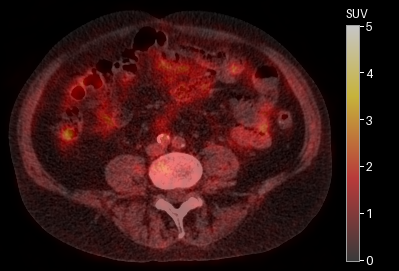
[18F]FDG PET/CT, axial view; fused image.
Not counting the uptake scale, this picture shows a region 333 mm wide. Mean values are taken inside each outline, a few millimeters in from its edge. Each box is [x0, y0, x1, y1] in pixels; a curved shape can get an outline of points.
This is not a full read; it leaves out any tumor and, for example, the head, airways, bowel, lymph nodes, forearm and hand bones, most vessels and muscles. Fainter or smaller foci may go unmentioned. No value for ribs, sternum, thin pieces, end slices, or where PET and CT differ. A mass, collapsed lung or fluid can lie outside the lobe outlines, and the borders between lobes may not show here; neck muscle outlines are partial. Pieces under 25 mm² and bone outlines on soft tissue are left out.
Level of the iliac crests.
[{"structure": "left common iliac artery", "location": "[172, 136, 185, 149]"}, {"structure": "right common iliac artery", "location": "[156, 134, 169, 145]"}, {"structure": "left deep back muscles", "location": "[187, 207, 243, 244]", "uptake": "SUVmean about 0.7"}, {"structure": "right deep back muscles", "location": "[115, 207, 174, 247]", "uptake": "SUVmean about 0.8"}, {"structure": "left psoas", "location": "[204, 145, 237, 182]", "uptake": "SUVmean about 1.0"}, {"structure": "right psoas", "location": "[107, 156, 145, 190]", "uptake": "SUVmean about 1.0"}, {"structure": "vertebrae (parts of two levels)", "location": "[149, 153, 202, 189] and outline 190,197 194,197 200,206 193,207 182,217 183,235 179,236 175,220 155,205 162,199 178,210 and [198, 197, 203, 204]", "uptake": "SUVmean about 1.3"}]